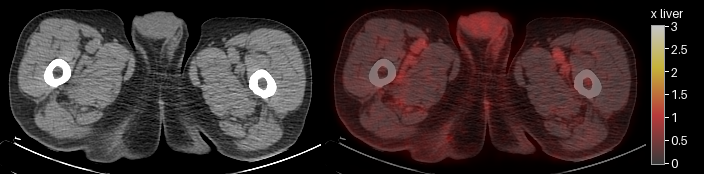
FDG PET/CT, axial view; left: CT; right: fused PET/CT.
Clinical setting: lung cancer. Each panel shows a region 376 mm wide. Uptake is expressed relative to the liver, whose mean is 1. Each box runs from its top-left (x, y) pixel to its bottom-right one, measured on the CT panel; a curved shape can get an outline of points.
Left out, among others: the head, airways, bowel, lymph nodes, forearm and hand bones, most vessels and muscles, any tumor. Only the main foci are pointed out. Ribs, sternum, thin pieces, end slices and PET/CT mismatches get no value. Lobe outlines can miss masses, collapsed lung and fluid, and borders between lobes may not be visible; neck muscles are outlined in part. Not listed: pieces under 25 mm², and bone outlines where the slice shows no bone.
Level of the upper thighs, below the pelvic bones.
[{"structure": "left gluteus maximus", "location": "(245, 116) to (277, 146)", "uptake": "mean uptake 0.3 times the liver's"}, {"structure": "right gluteus maximus", "location": "(39, 104) to (87, 136)", "uptake": "mean uptake 0.3 times the liver's"}, {"structure": "left femur", "location": "(249, 69) to (276, 98)", "uptake": "mean uptake 0.3 times the liver's"}, {"structure": "right femur", "location": "(44, 59) to (70, 86)", "uptake": "mean uptake 0.3 times the liver's"}]